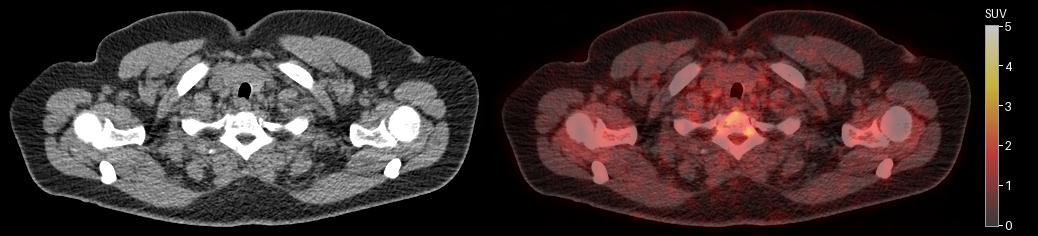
PET/CT with FDG, transverse slice; CT on the left, PET fused with CT on the right.
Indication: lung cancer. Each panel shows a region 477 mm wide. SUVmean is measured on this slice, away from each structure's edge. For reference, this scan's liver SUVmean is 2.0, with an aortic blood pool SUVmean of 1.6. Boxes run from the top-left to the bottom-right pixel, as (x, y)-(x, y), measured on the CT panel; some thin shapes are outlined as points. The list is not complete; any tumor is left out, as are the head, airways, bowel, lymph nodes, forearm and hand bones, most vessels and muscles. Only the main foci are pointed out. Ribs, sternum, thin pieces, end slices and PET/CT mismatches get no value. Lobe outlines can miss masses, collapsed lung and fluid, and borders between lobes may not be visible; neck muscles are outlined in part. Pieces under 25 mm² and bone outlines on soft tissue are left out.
The slice passes through the thoracic inlet.
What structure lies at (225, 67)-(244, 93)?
Right thyroid lobe, SUVmean 1.1, below the liver.
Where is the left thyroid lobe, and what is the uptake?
At (245, 66)-(263, 93); SUVmean 1.1, below the liver.
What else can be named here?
Left clavicle: (280, 64)-(314, 90); SUVmean 0.8
Left deep back muscles: (252, 147)-(283, 177); SUVmean 0.8
Right scapula: (93, 119)-(144, 149) and (99, 161)-(115, 183); SUVmean 1.4
Right humerus: (73, 111)-(104, 145); SUVmean 0.8
Right rib: (182, 119)-(224, 135)
Left humerus: (386, 105)-(420, 143); SUVmean 0.6
Left scapula: (350, 120)-(396, 147) and (385, 158)-(400, 177); SUVmean 1.4
Left rib: (263, 119)-(306, 134)
Right clavicle: (176, 64)-(206, 97); SUVmean 0.7
Vertebra: (219, 113)-(272, 159); SUVmean 1.9
Right deep back muscles: (210, 149)-(240, 179); SUVmean 0.9